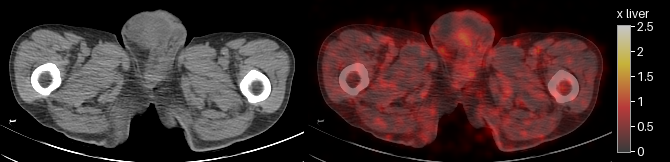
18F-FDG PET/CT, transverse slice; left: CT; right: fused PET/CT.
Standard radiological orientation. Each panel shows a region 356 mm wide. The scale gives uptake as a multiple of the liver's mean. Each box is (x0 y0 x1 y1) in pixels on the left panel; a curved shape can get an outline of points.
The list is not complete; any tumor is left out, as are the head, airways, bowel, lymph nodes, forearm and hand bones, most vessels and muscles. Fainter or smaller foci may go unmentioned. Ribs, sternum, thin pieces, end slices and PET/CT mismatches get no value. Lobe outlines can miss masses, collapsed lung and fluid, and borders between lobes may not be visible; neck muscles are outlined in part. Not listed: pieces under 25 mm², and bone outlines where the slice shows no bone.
Level of the upper thighs, below the pelvic bones.
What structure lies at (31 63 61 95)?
Right femur, mean uptake 0.4 times the liver's.
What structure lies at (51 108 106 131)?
Right gluteus maximus, mean uptake 0.5 times the liver's.
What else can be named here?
Left femur: (240 70 270 102); mean uptake 0.6 times the liver's
Left gluteus maximus: (196 113 252 138); mean uptake 0.4 times the liver's